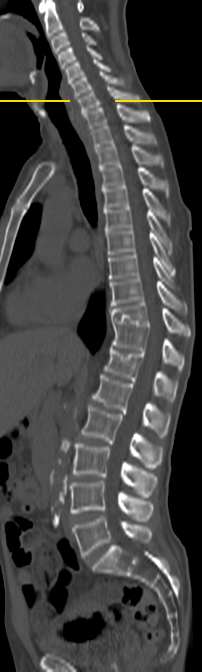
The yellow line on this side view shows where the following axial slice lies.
The line crosses the C7 vertebral body.
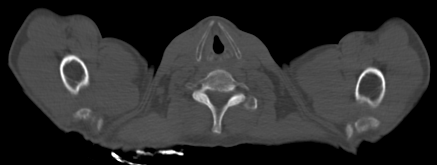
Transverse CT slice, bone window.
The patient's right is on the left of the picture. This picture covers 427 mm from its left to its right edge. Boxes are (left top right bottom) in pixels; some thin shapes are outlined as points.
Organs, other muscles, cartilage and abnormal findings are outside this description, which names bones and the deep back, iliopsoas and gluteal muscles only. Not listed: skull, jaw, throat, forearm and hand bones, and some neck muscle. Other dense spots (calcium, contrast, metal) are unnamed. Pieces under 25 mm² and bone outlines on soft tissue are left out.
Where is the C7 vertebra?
Outline 215,70 226,71 238,84 248,87 238,84 232,90 203,91 217,113 230,97 240,99 239,103 226,108 220,119 220,132 212,130 210,108 193,98 193,90 186,87 189,82 200,90 200,80.
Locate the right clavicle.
At (97 119 102 129).
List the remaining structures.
Part of T1: (232 94 256 109)
Right deep back muscles (part): (183 105 209 129)
Left deep back muscles (part): (224 108 251 130)
Left humerus: (354 67 385 111)
Left scapula: (354 115 380 132)
Left clavicle: (345 124 353 137)
Right scapula: (72 108 94 120)
Right humerus: (60 54 89 96)